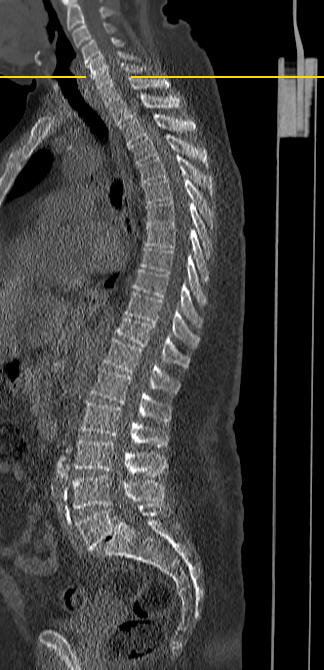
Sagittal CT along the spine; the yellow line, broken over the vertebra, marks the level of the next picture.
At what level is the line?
The line crosses the C6 vertebral body.
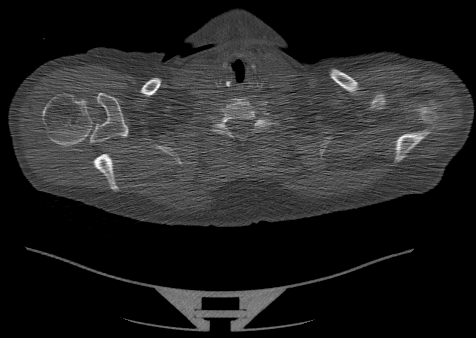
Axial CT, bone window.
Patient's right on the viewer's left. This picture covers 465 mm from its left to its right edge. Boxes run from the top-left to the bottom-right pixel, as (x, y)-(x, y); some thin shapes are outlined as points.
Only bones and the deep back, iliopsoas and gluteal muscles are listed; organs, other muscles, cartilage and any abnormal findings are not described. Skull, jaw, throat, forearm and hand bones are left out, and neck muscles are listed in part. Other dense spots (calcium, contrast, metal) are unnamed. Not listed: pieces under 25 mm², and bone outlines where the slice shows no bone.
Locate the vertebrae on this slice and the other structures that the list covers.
Structures:
- C6 vertebra: outline (243, 101) (264, 110) (257, 110) (252, 118) (230, 118) (225, 125) (231, 136) (214, 131) (214, 125) (224, 117) (221, 109) (233, 102)
- Part of C7: (255, 118)-(272, 128)
- Left clavicle: (329, 69)-(363, 95)
- Right clavicle: (140, 77)-(161, 98)
- Left humerus: (410, 100)-(443, 130)
- Right humerus: (42, 94)-(93, 146)
- Left scapula: (394, 125)-(435, 161) and (368, 91)-(409, 118)
- Right scapula: (89, 93)-(127, 143) and (92, 152)-(118, 190)
- Left deep back muscles (part): (250, 136)-(282, 172)
- Right deep back muscles (part): (204, 138)-(234, 171)